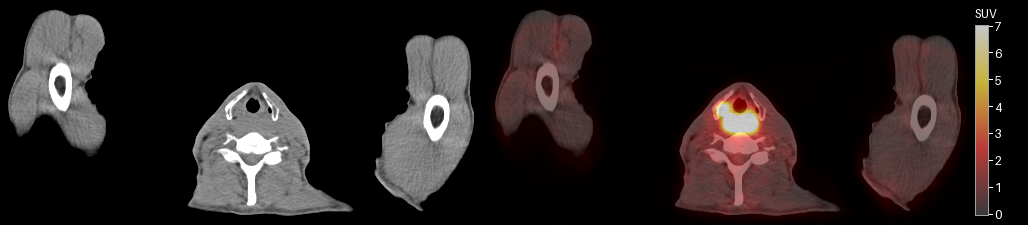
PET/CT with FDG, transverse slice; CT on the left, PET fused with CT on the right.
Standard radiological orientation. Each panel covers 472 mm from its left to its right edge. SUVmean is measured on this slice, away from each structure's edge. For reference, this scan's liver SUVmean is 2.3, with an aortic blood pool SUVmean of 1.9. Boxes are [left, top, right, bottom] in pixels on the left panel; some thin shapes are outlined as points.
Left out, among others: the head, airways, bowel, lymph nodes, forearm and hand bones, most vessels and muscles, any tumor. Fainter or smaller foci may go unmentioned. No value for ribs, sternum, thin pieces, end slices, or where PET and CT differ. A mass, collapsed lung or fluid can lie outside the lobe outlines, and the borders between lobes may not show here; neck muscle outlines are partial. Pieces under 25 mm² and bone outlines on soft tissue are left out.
Level of the lower cervical spine.
Anatomy and uptake:
Left deep back muscles (part): [258, 176, 280, 200]; SUVmean 0.8
Right deep back muscles (part): [217, 173, 240, 197]; SUVmean 0.7
Left humerus: [424, 94, 448, 141]; SUVmean 0.4
Right humerus: [49, 62, 71, 111]; SUVmean 0.6
Cervical vertebrae (parts of two levels): [224, 133, 276, 152] and [278, 147, 287, 152] and outline 221,148 236,153 249,167 262,161 266,154 277,151 280,154 279,158 261,164 254,174 253,204 248,204 248,174 239,161 226,160 218,150 and [266, 159, 279, 163]; SUVmean 1.7
A focus of increased uptake lies in the lower neck, near the midline, next to the spine, at [228, 101, 273, 135]; peak above SUV 7, the top of the scale.